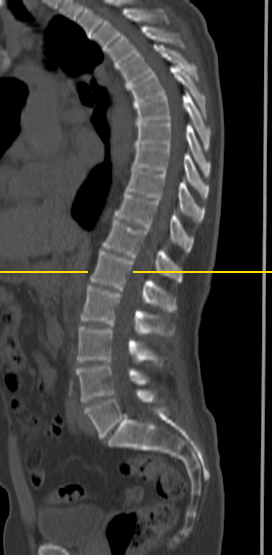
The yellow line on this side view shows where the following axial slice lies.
The line crosses the L1 vertebral body.
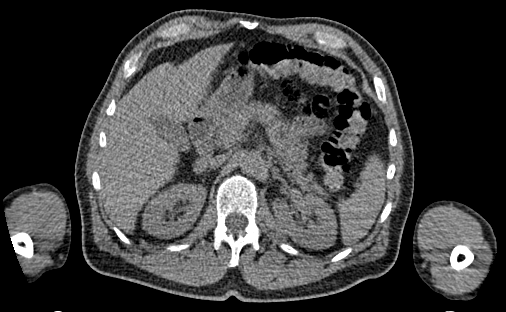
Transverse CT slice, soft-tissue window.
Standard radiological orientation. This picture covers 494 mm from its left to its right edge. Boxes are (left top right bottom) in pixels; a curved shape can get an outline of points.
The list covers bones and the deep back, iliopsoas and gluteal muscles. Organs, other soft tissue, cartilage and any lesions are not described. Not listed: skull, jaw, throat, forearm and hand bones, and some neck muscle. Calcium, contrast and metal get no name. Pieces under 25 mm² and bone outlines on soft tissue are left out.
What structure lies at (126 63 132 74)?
Right rib 7.
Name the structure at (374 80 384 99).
Left rib 7.
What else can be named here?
Left paraspinal muscles: (243 243 317 285)
Right rib 9: (100 132 105 145)
Left humerus: (450 245 473 270)
Left rib 10: (381 203 390 221)
Left rib 9: (388 165 394 178)
Left rib 8: (391 129 396 144)
L1: (214 175 259 248)
Right rib 12: (167 245 187 250)
Right rib 8: (107 100 114 114)
Left psoas muscle: (261 202 268 218)
Right humerus: (11 232 32 257)
Right rib 10: (94 172 99 187)
Left rib 11: (332 248 350 261)
Right rib 11: (114 228 128 242)
Part of T12: outline 223,234 228,237 231,235 234,242 246,235 250,237 251,242 246,242 240,246 236,265 229,265 232,258 232,248 227,241 220,238
Right psoas muscle: (203 205 213 225)
Right paraspinal muscles: (149 245 227 282)
Left rib 12: (281 245 297 253)